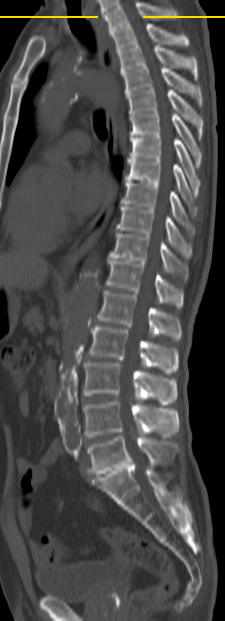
Sagittal CT along the spine; the yellow line, broken over the vertebra, marks the level of the next picture.
Level: T1.
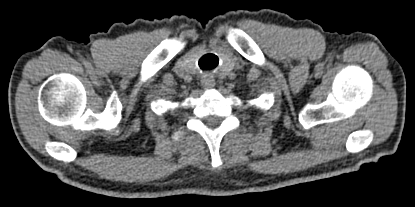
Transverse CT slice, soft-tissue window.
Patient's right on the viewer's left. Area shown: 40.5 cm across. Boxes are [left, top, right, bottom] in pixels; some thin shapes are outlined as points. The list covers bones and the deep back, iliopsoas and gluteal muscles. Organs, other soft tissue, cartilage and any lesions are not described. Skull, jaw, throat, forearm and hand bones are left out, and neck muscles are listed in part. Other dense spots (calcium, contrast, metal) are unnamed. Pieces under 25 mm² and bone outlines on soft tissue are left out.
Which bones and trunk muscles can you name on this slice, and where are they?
[{"structure": "T1 vertebra", "location": "outline 227,117 236,117 239,124 223,134 217,148 220,164 212,166 209,145 187,122 202,122 214,130 and [193, 90, 231, 115]"}, {"structure": "left 1st rib", "location": "[250, 94, 273, 109]"}, {"structure": "right 1st rib", "location": "[151, 99, 175, 113]"}, {"structure": "left clavicle", "location": "[226, 28, 263, 63]"}, {"structure": "right clavicle", "location": "[142, 38, 185, 79]"}, {"structure": "left humerus", "location": "[331, 66, 371, 110]"}, {"structure": "right humerus", "location": "[38, 73, 86, 126]"}, {"structure": "left scapula", "location": "[299, 93, 355, 128] and [346, 131, 371, 152]"}, {"structure": "right scapula", "location": "[69, 96, 121, 132] and [46, 142, 75, 162]"}, {"structure": "left deep back muscles", "location": "[221, 133, 248, 162]"}, {"structure": "right deep back muscles", "location": "[177, 134, 206, 161]"}]